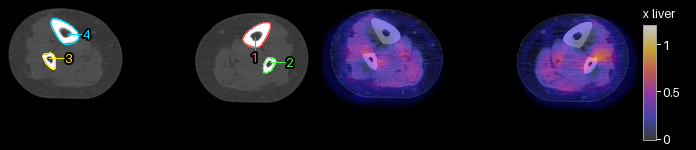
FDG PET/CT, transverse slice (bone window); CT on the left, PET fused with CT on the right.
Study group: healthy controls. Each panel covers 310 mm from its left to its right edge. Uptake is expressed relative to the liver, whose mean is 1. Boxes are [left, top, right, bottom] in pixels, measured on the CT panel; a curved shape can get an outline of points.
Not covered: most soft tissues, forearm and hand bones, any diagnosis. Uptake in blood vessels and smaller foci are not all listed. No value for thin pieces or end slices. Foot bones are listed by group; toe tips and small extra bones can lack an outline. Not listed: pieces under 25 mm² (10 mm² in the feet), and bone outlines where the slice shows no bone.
The slice passes through the lower legs.
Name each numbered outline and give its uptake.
1: left tibia, mean uptake 0.2 times the liver's
2: left fibula
3: right fibula
4: right tibia, mean uptake 0.2 times the liver's